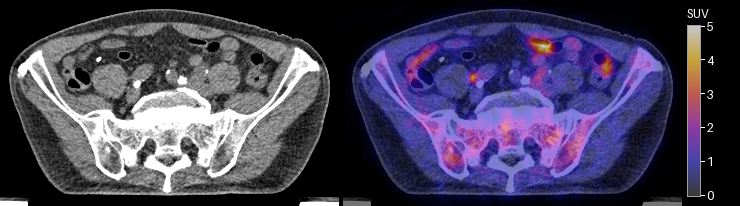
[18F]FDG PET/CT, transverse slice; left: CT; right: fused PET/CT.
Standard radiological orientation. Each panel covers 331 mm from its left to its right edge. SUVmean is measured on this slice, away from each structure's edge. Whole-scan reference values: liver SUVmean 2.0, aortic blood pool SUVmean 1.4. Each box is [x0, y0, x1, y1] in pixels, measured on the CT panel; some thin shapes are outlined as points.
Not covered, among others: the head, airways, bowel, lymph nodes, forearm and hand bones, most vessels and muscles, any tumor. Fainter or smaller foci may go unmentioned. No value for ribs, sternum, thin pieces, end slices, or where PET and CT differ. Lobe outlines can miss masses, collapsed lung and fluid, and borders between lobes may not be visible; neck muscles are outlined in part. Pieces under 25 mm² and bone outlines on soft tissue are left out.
Pelvis.
Left iliac artery: [167, 68, 208, 84]. The right iliac artery is at [131, 64, 153, 86], SUVmean about 1.4, below the liver. Left iliac vein: [187, 79, 213, 96]. Right iliac vein: [126, 87, 139, 103]. The left deep back muscles are at [175, 168, 202, 187], SUVmean about 1.1. Right deep back muscles [129, 167, 162, 187]: SUVmean about 1.0. The left gluteus maximus is at outline 277,144 279,150 276,157 262,172 242,180 227,180 235,168 254,161, SUVmean about 0.8. Right gluteus maximus at [69, 153, 99, 180]. Left gluteus medius, outline 308,79 314,82 310,104 262,155 244,158 244,144 255,128 285,104, SUVmean about 0.8. Right gluteus medius outline 30,84 39,88 86,137 91,148 88,157 78,158 67,149 27,95 27,85: SUVmean about 0.9. Left iliacus, outline 284,62 287,62 287,67 270,100 248,110 232,106 231,99 238,94 246,91 263,93, SUVmean about 0.8. Left psoas [207, 64, 239, 92]: SUVmean about 0.8. Right iliopsoas [54, 65, 126, 110]: SUVmean about 0.8. Left ilium, outline 295,48 307,53 316,62 317,69 304,72 287,95 260,117 243,139 233,166 212,177 207,170 211,169 218,145 231,124 229,110 251,114 267,104 280,86, SUVmean about 1.8. Right ilium outline 38,50 57,92 70,108 83,116 91,111 105,111 102,130 122,154 125,171 122,177 111,177 97,166 94,150 83,127 44,92 28,69 20,72 20,65: SUVmean about 1.7. The sacrum is at [103, 105, 230, 186], SUVmean about 1.7. The vertebra is at [180, 88, 205, 103] and [135, 97, 145, 107].
There is also increased uptake at [195, 43, 205, 50] (peak over SUV 5, where the scale ends), outside the named organs.